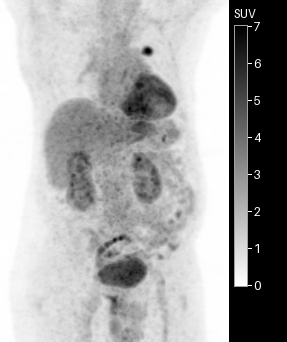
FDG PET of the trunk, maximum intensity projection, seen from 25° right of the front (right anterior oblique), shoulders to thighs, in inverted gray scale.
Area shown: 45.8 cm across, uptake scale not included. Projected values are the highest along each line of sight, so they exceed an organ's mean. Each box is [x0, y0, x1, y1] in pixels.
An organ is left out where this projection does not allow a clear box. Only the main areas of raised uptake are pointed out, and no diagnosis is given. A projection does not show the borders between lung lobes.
Heart, [95, 65, 177, 122], peak above SUV 7, the top of the scale. Liver, [42, 98, 156, 191], projected value about SUV 3.1. Right kidney [62, 146, 100, 213]: peak SUV 5.3 in this picture. The left kidney is at [127, 149, 165, 206], peak SUV 6.3 in this picture. Urinary bladder, [96, 254, 147, 290], peak SUV 6.4 in this picture.
There is a focus of increased uptake in the left lung field, in or next to the left lower lobe (peak above SUV 7, the top of the scale), at [141, 46, 153, 56].
Further increased uptake at [103, 235, 131, 248], [109, 296, 118, 309], [97, 245, 106, 255] and [107, 251, 113, 258] (brightest of these: peak SUV 6.6 in this picture) lies outside the named organs, though on this projection it may overlap them.